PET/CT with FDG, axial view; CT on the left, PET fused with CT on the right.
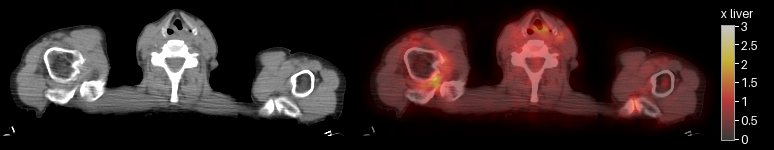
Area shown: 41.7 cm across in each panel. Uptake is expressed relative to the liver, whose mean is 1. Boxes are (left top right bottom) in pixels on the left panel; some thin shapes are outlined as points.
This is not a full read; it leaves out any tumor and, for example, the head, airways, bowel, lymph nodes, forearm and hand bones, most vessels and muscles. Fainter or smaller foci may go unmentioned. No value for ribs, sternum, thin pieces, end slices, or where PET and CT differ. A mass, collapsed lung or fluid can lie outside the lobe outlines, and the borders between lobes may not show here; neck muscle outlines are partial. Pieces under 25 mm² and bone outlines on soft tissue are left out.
Middle of the neck.
Left paraspinal muscles (part), (180 80 197 100), about 0.5 x liver. The right paraspinal muscles (part) are at (149 76 168 98), about 0.5 x liver. Left clavicle at (267 101 273 110). The right clavicle is at (80 82 101 99). Left humerus (291 69 314 96): about 0.5 x liver. Right humerus, (43 47 82 83), about 0.4 x liver. Left scapula: (275 97 297 113). Right scapula at (47 83 80 101). Cervical vertebrae (parts of three levels): (166 40 183 47) and (151 45 197 73) and (171 74 177 101).
There is a focus of increased uptake in the right arm or shoulder (up to 1.8 x liver), at (71 74 80 84). Focal uptake in the middle of the neck, near the midline, in front of the spine, at (175 26 187 33): up to 1.6 x liver.